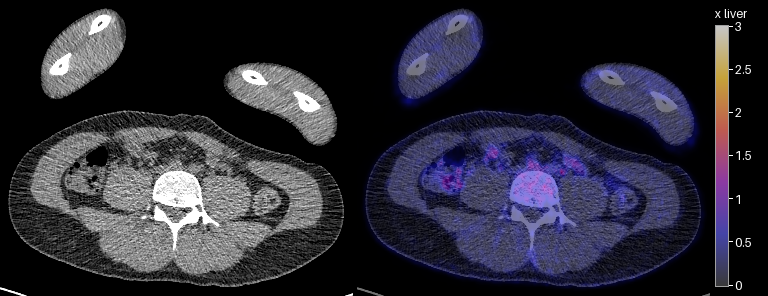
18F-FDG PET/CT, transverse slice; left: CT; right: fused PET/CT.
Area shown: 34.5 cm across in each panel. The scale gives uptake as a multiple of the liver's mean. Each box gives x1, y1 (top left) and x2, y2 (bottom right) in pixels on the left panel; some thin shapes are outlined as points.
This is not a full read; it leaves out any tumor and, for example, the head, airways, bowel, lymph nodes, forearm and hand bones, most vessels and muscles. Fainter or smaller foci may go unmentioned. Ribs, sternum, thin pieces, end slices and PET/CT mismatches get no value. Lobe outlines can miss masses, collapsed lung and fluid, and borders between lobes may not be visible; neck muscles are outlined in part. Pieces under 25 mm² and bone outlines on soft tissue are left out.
Abdominal level.
Left common iliac artery at x1=190 y1=163 x2=200 y2=171. The right common iliac artery is at x1=169 y1=159 x2=181 y2=167. Left common iliac vein at x1=178 y1=164 x2=186 y2=171. The right common iliac vein is at x1=158 y1=165 x2=168 y2=171. Left deep back muscles, x1=179 y1=228 x2=238 y2=272, mean uptake 0.2 times the liver's. Right deep back muscles, x1=102 y1=222 x2=171 y2=269, mean uptake 0.2 times the liver's. Left psoas x1=204 y1=176 x2=248 y2=218: mean uptake 0.2 times the liver's. Right psoas x1=104 y1=166 x2=152 y2=207: mean uptake 0.2 times the liver's. Vertebra x1=153 y1=171 x2=216 y2=240: mean uptake 0.8 times the liver's.